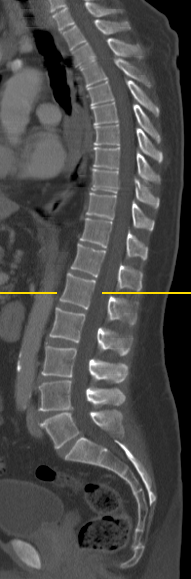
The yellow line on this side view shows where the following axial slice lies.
The line crosses the L1 vertebral body.
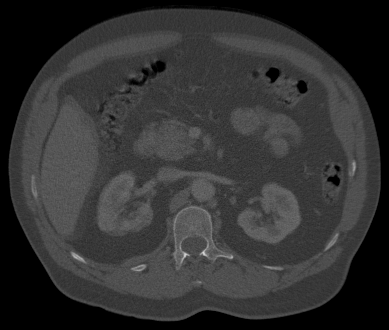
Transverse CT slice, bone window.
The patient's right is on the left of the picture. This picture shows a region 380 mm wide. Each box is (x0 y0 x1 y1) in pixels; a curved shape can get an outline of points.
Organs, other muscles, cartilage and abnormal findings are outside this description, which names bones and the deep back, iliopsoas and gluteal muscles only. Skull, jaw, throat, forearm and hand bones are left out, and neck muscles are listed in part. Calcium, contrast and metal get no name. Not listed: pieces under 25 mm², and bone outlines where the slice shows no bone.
L1 at (173 206 232 269). Left rib 10: (349 160 355 176). The left rib 11 is at (324 233 337 249). Left rib 12 at (264 266 281 269). The right rib 10 is at (32 175 37 197). Right rib 11 at (70 252 84 262). Right rib 12 at (132 264 145 269). The left paraspinal muscles are at (204 261 271 296). Right paraspinal muscles: (110 263 191 296).